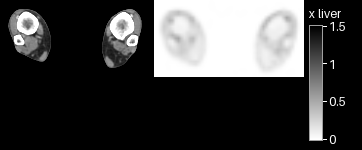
PET/CT with FDG, axial slice; CT on the left, PET in inverted gray scale on the right.
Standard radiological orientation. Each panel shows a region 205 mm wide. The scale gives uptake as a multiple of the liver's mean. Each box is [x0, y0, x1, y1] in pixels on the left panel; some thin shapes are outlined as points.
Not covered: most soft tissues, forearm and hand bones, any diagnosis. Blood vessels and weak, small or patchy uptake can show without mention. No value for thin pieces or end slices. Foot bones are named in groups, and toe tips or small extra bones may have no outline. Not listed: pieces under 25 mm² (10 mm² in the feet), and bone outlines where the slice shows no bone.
Lower legs.
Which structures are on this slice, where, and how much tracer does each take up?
Anatomy and uptake:
Left fibula: [127, 34, 137, 46]
Right fibula: [14, 34, 23, 44]
Left tibia: [110, 12, 134, 39]; mean uptake 0.1 times the liver's
Right tibia: [17, 12, 38, 34]; mean uptake 0.1 times the liver's